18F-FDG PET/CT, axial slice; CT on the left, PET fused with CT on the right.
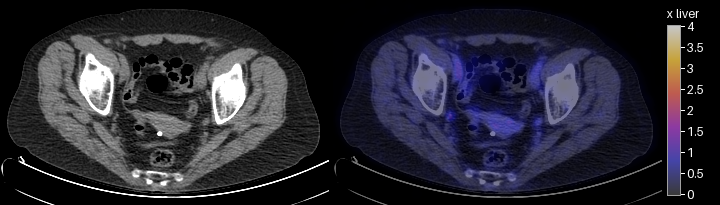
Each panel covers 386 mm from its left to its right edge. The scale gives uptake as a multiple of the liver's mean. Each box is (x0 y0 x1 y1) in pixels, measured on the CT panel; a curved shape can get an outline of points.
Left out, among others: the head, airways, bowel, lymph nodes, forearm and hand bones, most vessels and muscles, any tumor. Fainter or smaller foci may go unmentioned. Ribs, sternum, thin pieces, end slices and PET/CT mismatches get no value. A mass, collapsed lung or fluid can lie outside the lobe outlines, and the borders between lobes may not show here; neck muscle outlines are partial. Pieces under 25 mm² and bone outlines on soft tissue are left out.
Pelvis.
Left external iliac or femoral artery: (201 63 208 71). The right external iliac artery is at (119 55 125 64). Left external iliac or femoral vein: (196 71 205 88). The right external iliac vein is at (120 63 129 79). The left gluteus maximus is at outline 277,120 277,128 255,146 205,176 193,176 199,163 231,141, mean uptake 0.3 times the liver's. Right gluteus maximus outline 44,106 84,127 120,158 130,177 118,175 73,145 47,120: mean uptake 0.3 times the liver's. Left gluteus medius, (235 65 283 131), mean uptake 0.3 times the liver's. Right gluteus medius, (39 52 69 112), mean uptake 0.3 times the liver's. The left gluteus minimus is at (236 63 261 119), mean uptake 0.3 times the liver's. The right gluteus minimus is at (63 53 87 107), mean uptake 0.3 times the liver's. Left iliopsoas, (208 49 249 77), mean uptake 0.4 times the liver's. The right iliopsoas is at (77 39 118 73), mean uptake 0.4 times the liver's. The left ilium and acetabulum are at (212 64 245 123), mean uptake 0.2 times the liver's. The right ilium and acetabulum are at (80 54 112 114), mean uptake 0.3 times the liver's. Coccyx or lowest sacrum: (132 170 182 185).